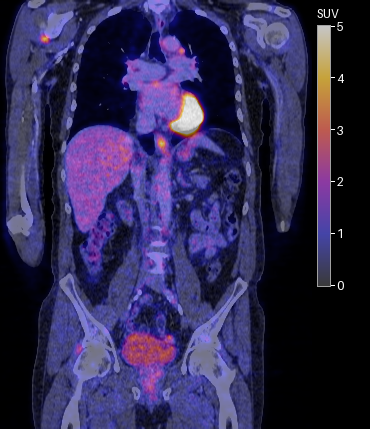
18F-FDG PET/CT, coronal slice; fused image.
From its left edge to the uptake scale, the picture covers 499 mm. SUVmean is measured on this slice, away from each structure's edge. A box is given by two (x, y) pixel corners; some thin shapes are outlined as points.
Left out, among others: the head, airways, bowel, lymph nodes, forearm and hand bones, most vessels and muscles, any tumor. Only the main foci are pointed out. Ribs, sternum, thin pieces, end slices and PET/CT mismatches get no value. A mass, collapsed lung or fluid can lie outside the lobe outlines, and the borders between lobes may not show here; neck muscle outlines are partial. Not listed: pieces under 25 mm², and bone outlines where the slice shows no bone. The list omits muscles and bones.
The plane lies in the middle of the trunk.
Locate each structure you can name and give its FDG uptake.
[{"structure": "left adrenal gland", "location": "(176, 169)-(189, 186)"}, {"structure": "urinary bladder", "location": "(122, 337)-(174, 362)", "uptake": "peak SUV 3.1 in this picture"}, {"structure": "liver", "location": "(65, 126)-(132, 231)", "uptake": "SUVmean about 1.8"}, {"structure": "left lower lobe", "location": "outline (213, 94) (232, 96) (232, 110) (234, 111) (235, 121) (242, 141) (225, 128) (209, 126) (198, 132) (188, 134) (173, 143) (172, 137) (176, 133) (193, 131) (204, 123) (205, 112) (202, 110) (200, 103)", "uptake": "SUVmean about 0.3"}, {"structure": "right lower lobe", "location": "(69, 84)-(135, 138) and (141, 135)-(153, 151)", "uptake": "SUVmean about 0.3"}, {"structure": "right middle lobe", "location": "(77, 69)-(135, 98)", "uptake": "SUVmean about 0.3"}, {"structure": "left upper lobe", "location": "(169, 11)-(234, 102)", "uptake": "SUVmean about 0.3"}, {"structure": "right upper lobe", "location": "(80, 11)-(150, 74)", "uptake": "SUVmean about 0.3"}, {"structure": "pancreas", "location": "(190, 174)-(209, 186)", "uptake": "SUVmean about 1.0"}, {"structure": "spleen", "location": "(188, 135)-(220, 151)", "uptake": "SUVmean about 1.2"}, {"structure": "stomach", "location": "(176, 146)-(193, 160)", "uptake": "SUVmean about 1.9"}, {"structure": "myocardium", "location": "(174, 94)-(203, 130)", "uptake": "over SUV 5, where the scale ends"}, {"structure": "left atrium", "location": "(143, 82)-(182, 121)", "uptake": "SUVmean about 1.5"}, {"structure": "right atrium", "location": "(138, 111)-(152, 123)", "uptake": "SUVmean about 1.2"}, {"structure": "left ventricle", "location": "(176, 103)-(192, 121)"}, {"structure": "aorta", "location": "(157, 159)-(170, 228) and (162, 37)-(178, 50)", "uptake": "SUVmean about 1.4"}, {"structure": "left iliac artery", "location": "outline (164, 288) (168, 288) (173, 294) (175, 301) (179, 303) (181, 307) (182, 314) (180, 314) (174, 303) (167, 299) (164, 293)"}, {"structure": "right iliac artery", "location": "(132, 290)-(140, 301) and (127, 303)-(130, 308)"}, {"structure": "left iliac vein", "location": "(146, 275)-(163, 291) and (181, 317)-(187, 329)"}, {"structure": "right common iliac vein", "location": "(136, 272)-(146, 289)", "uptake": "SUVmean about 0.8"}, {"structure": "right iliac vein", "location": "(120, 309)-(128, 321)"}, {"structure": "inferior vena cava", "location": "(130, 157)-(148, 239) and (135, 114)-(154, 134) and (141, 255)-(149, 269)", "uptake": "SUVmean about 1.2"}, {"structure": "portal and splenic vein", "location": "(190, 169)-(198, 173)"}, {"structure": "pulmonary artery", "location": "(133, 64)-(164, 80) and (169, 56)-(185, 70)", "uptake": "SUVmean about 1.2"}]
A focus of increased uptake lies at the level of the chest, 18 cm right of the midline, next to the right scapula, at (41, 36)-(48, 42); peak SUV 4.0 in this picture. Focal uptake in the chest, left of the midline, next to the left upper lobe and the aorta, at (179, 49)-(182, 53): peak SUV 3.1 in this picture.